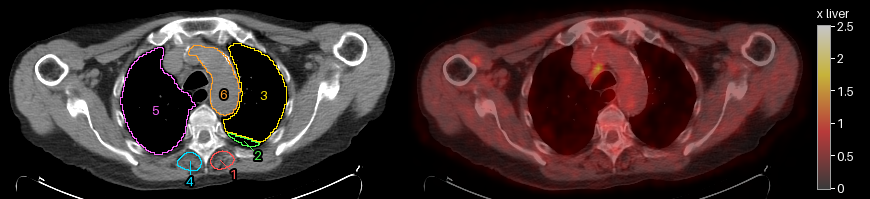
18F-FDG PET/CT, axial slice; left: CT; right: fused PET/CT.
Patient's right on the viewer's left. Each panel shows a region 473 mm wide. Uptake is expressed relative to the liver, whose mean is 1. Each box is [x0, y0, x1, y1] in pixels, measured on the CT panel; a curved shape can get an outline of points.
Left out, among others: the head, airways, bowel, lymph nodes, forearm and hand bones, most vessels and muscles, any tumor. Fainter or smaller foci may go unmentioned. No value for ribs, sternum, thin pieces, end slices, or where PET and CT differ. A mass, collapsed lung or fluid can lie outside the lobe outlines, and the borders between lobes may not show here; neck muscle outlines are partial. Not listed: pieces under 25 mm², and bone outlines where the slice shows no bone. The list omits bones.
Chest.
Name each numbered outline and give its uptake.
1: left deep back muscles, mean uptake 0.4 times the liver's
2: left lower lobe
3: left upper lobe, mean uptake 0.2 times the liver's
4: right deep back muscles, mean uptake 0.5 times the liver's
5: right upper lobe, mean uptake 0.3 times the liver's
6: aorta, mean uptake 0.7 times the liver's